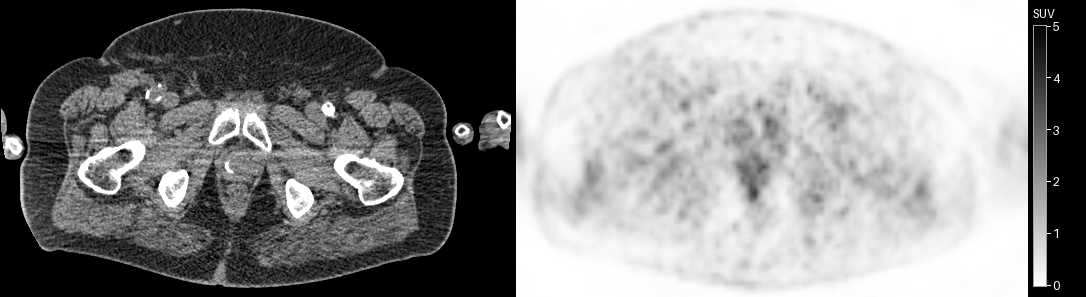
PET/CT with FDG, axial slice; left: CT; right: PET, darker meaning more uptake.
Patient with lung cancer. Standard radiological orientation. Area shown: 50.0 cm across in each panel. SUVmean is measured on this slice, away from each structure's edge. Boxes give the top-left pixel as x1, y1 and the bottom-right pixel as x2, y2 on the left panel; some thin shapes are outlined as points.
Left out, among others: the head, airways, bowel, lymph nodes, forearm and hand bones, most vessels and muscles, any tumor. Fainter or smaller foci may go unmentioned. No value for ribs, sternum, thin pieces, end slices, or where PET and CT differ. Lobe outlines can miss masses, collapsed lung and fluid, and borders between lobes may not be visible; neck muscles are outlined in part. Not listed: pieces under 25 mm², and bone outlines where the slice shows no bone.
Pelvis.
Left femoral artery at x1=323 y1=105 x2=333 y2=114. Right femoral artery: x1=146 y1=86 x2=162 y2=102. Left femoral vein at x1=308 y1=103 x2=319 y2=117. Right femoral vein at x1=163 y1=92 x2=177 y2=107. Left gluteus maximus x1=252 y1=200 x2=413 y2=265: SUVmean about 0.7. Right gluteus maximus x1=60 y1=188 x2=203 y2=254: SUVmean about 0.7. Left iliopsoas, x1=340 y1=118 x2=368 y2=148, SUVmean about 0.7. The right iliopsoas is at x1=114 y1=102 x2=145 y2=133, SUVmean about 1.0. Left ischium, x1=285 y1=178 x2=313 y2=218, SUVmean about 1.6. Left pubic bone x1=243 y1=109 x2=271 y2=153: SUVmean about 2.2. Right ischium x1=158 y1=169 x2=188 y2=207: SUVmean about 1.2. Right pubic bone x1=209 y1=106 x2=239 y2=145: SUVmean about 1.8. The left femur is at x1=333 y1=153 x2=402 y2=205, SUVmean about 1.2. Right femur x1=78 y1=139 x2=145 y2=194: SUVmean about 1.2.